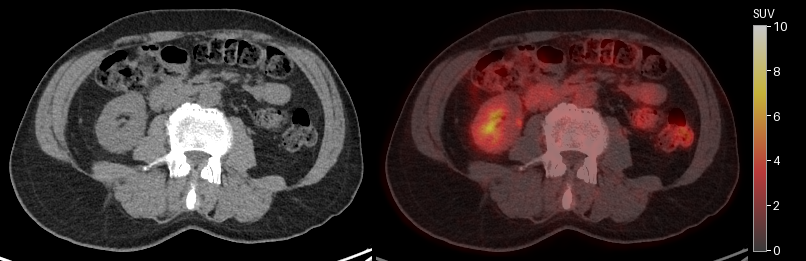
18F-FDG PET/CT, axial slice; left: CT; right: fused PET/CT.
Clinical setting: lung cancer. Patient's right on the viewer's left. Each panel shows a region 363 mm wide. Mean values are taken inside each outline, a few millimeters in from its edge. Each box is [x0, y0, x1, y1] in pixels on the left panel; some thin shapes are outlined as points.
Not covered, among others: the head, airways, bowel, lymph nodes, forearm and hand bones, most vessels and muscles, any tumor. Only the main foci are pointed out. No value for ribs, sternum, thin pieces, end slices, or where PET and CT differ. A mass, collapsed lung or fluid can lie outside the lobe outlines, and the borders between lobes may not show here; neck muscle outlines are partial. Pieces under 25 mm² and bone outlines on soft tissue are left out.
Abdomen.
Structures:
Right kidney: [95, 91, 145, 153]; SUVmean about 3.3
Aorta: [198, 85, 220, 105]; SUVmean about 2.0
Inferior vena cava: [165, 94, 185, 107]
Left deep back muscles: [200, 178, 266, 220]; SUVmean about 0.7
Right deep back muscles: [116, 172, 185, 219]; SUVmean about 0.7
Left psoas: [230, 122, 253, 170]; SUVmean about 0.6
Right psoas: [133, 117, 164, 159]; SUVmean about 0.7
Vertebrae (parts of two levels): [144, 104, 229, 183] and [178, 163, 189, 175] and [202, 166, 212, 181] and [187, 192, 194, 207]; SUVmean about 1.6
Increased uptake in or close to the right kidney lies at [102, 108, 127, 143]; peak SUV 7.2 in this picture.
There is increased uptake outside the named organs at [303, 127, 313, 139] (peak SUV 4.3 in this picture).